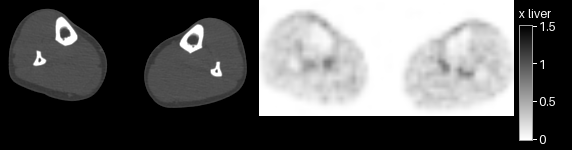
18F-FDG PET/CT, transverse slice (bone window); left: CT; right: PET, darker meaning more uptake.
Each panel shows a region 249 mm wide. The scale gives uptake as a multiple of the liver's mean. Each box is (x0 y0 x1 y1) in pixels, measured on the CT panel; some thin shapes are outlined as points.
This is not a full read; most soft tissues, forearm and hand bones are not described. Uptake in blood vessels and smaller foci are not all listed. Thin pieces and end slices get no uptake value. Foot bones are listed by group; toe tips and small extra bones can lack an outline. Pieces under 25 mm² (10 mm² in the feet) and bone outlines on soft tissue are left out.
The slice passes through the lower legs.
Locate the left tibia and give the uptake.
At (179 24 204 53); mean uptake 0.2 times the liver's.
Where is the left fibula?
At (210 61 222 77).
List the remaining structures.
Right tibia: (54 16 77 46); mean uptake 0.2 times the liver's
Right fibula: (33 50 46 66)